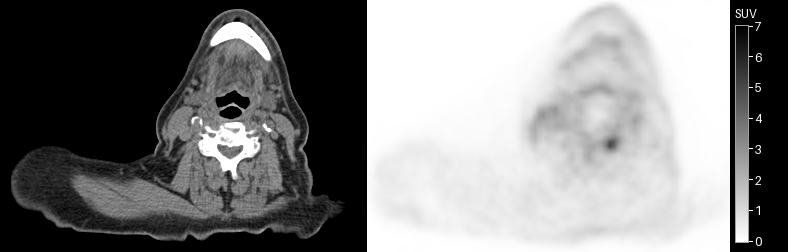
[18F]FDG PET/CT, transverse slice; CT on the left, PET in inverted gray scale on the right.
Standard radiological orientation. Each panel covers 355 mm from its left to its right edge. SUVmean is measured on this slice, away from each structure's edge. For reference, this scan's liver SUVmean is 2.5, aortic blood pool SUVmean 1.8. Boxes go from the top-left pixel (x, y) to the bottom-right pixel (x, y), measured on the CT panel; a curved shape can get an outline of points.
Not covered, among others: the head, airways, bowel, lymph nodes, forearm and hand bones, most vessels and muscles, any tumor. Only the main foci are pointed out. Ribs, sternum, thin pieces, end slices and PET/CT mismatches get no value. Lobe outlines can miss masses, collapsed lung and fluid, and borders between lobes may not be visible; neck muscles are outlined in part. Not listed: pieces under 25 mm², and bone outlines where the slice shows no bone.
Level of the middle cervical spine.
On this slice:
- Cervical vertebrae (parts of two levels): (226, 123) to (242, 127) and (198, 126) to (259, 179); SUVmean 2.2